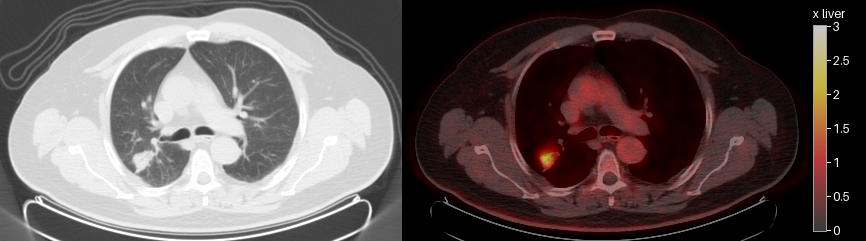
FDG PET/CT, axial view (lung window); left: CT; right: fused PET/CT.
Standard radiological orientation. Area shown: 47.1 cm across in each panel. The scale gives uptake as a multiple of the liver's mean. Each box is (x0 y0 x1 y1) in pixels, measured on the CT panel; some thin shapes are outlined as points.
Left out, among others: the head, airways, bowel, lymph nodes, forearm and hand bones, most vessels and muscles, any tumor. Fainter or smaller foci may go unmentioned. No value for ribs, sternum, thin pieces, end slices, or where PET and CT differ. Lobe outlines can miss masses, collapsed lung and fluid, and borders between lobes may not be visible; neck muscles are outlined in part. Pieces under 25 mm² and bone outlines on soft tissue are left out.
The slice passes through the chest.
On this slice:
Left lower lobe: (223 137 290 183); mean uptake 0.2 times the liver's
Right lower lobe: (182 152 190 170)
Left upper lobe: (189 40 299 146); mean uptake 0.2 times the liver's
Right upper lobe: (110 47 188 187); mean uptake 0.2 times the liver's
Aorta: (163 76 194 106) and (210 137 238 162); mean uptake 0.8 times the liver's
Pulmonary artery: (198 91 238 133); mean uptake 0.7 times the liver's
Left deep back muscles: (209 189 239 206); mean uptake 0.3 times the liver's
Right deep back muscles: (171 190 200 207); mean uptake 0.3 times the liver's
Left scapula: outline 329,136 336,137 336,141 324,148 318,164 300,178 295,184 293,193 282,194 281,192 290,189 300,176 316,163 323,147 324,139
Right scapula: outline 75,145 81,148 92,171 120,191 130,193 132,196 117,197 116,191 106,181 88,169 80,153 71,153 69,151 69,147
Sternum: (187 31 209 41)
Vertebrae (parts of two levels): (178 151 219 192) and (203 196 207 205); mean uptake 0.7 times the liver's
Right ribs: (108 54 133 92) and (105 141 123 175) and (143 185 170 195)
Left ribs: (259 44 283 66) and (300 104 305 136) and outline 294,159 288,172 279,181 270,187 262,189 270,183 273,177 289,161
Focal uptake in the right lung field, at (134 151 146 165): peak uptake 2.2 times the liver's mean.